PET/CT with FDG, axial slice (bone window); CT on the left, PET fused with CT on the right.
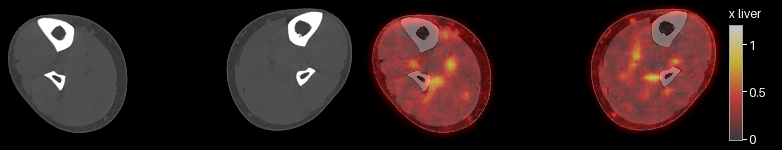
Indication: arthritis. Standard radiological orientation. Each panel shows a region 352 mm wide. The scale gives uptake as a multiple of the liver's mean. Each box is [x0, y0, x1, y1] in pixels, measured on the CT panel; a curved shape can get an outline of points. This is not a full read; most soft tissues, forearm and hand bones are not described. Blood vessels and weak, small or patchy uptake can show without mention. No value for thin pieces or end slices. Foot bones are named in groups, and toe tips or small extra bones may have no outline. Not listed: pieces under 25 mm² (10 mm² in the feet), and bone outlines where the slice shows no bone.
The slice passes through the lower legs.
Left fibula at [296, 67, 315, 86]. The right fibula is at [44, 70, 65, 91]. Left tibia [287, 10, 323, 46]: mean uptake 0.1 times the liver's. Right tibia, [37, 16, 74, 51], mean uptake 0.1 times the liver's.